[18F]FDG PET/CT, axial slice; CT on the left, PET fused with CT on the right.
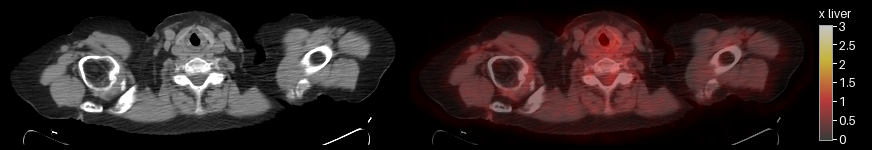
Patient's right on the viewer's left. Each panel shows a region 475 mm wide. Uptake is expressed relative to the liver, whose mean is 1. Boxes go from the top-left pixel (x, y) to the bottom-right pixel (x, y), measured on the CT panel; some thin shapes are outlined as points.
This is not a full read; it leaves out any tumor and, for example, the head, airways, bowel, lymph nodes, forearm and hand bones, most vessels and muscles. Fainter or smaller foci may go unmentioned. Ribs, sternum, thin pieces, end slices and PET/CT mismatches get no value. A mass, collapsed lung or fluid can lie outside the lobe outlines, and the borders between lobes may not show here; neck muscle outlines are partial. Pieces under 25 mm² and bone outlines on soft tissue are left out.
The slice passes through the lower neck.
On this slice:
Left deep back muscles (part): (205, 89) to (225, 108); mean uptake 0.5 times the liver's
Right deep back muscles (part): (169, 89) to (191, 108); mean uptake 0.5 times the liver's
Right clavicle: (116, 88) to (133, 111)
Left humerus: (302, 46) to (331, 74); mean uptake 0.3 times the liver's
Right humerus: (79, 55) to (119, 90); mean uptake 0.2 times the liver's
Left scapula: (300, 80) to (306, 83)
Right scapula: (82, 102) to (101, 111)
Cervical vertebrae (parts of two levels): (175, 58) to (219, 72) and outline (214, 73) (222, 74) (222, 80) (216, 83) (210, 81) (196, 90) (173, 79) (176, 75) (181, 75) (194, 86) (199, 87) and (195, 87) to (204, 98)